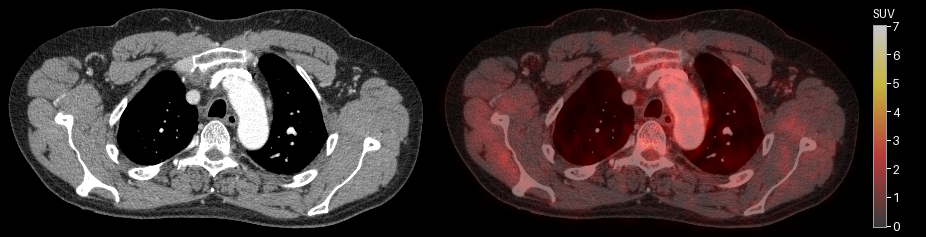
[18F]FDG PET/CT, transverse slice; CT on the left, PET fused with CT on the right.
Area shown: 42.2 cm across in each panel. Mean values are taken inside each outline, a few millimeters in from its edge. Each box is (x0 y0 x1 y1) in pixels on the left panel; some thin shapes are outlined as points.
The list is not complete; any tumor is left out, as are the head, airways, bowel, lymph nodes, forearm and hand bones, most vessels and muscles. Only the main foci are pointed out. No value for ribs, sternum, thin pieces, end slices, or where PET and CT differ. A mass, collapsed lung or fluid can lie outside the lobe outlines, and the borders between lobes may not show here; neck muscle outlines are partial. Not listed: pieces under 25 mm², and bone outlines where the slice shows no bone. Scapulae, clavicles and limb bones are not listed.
Thoracic level.
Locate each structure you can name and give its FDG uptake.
Structures:
- Upper lobe of the left lung: (249 55 325 174); mean SUV 0.9
- Upper lobe of the right lung: (118 72 197 165); mean SUV 0.8
- Aorta: (229 79 268 148); mean SUV 1.9
- Left paraspinal muscles: (218 170 256 195); mean SUV 0.7
- Right paraspinal muscles: (171 167 208 192); mean SUV 0.7
- Sternum: (192 47 246 80)
- Vertebra: (178 121 236 175); mean SUV 1.9
- Right ribs: (109 99 126 125) and (185 138 197 149) and (107 146 117 163) and (172 156 177 164) and (129 163 162 179)
- Left ribs: (297 67 319 98) and (328 135 336 154) and (284 170 314 186)